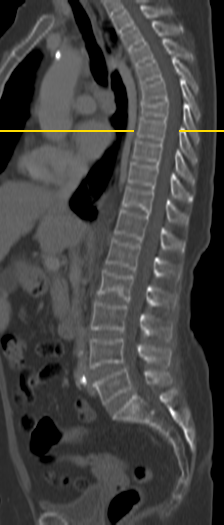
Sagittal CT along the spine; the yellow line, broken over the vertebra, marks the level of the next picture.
The slice is at T8.
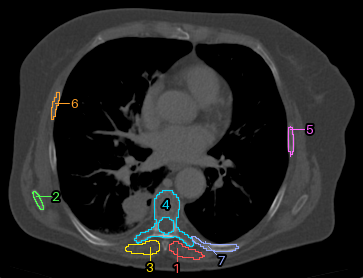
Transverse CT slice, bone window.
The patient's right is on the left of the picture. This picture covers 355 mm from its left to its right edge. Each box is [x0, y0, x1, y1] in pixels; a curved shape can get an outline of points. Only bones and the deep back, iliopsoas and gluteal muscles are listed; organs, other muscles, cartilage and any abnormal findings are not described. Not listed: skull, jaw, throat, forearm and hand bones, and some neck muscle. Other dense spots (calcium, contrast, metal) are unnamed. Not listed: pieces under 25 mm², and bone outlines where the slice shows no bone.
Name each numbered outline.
1: left paraspinal muscles
2: right scapula
3: right paraspinal muscles
4: T8
5: left rib 6
6: right rib 6
7: left rib 8
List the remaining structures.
Part of T7: [162, 240, 168, 250]
Left rib 5: [254, 46, 279, 85]
Left rib 7: [268, 187, 284, 220]
Right rib 5: [91, 35, 104, 48]
Right rib 7: [49, 141, 55, 173]
Right rib 8: [71, 215, 112, 245]
Sternum: [173, 29, 188, 38]
Left scapula: [293, 196, 306, 212]